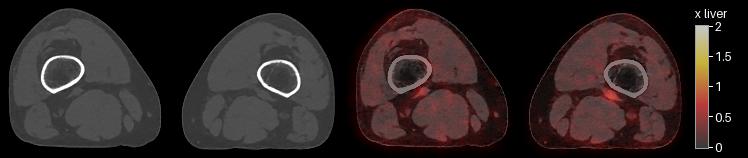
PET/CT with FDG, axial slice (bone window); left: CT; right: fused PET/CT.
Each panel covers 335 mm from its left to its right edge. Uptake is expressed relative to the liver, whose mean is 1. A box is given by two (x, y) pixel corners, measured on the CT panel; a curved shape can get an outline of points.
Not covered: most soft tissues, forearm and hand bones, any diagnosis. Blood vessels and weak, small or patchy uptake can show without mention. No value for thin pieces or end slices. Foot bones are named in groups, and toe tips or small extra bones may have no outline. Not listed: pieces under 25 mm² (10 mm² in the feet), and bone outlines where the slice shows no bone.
The slice passes through the thighs.
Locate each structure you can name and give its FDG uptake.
The left femur is at (257, 59)-(300, 96), mean uptake 0.1 times the liver's. Right femur, (40, 54)-(84, 93), mean uptake 0.1 times the liver's.